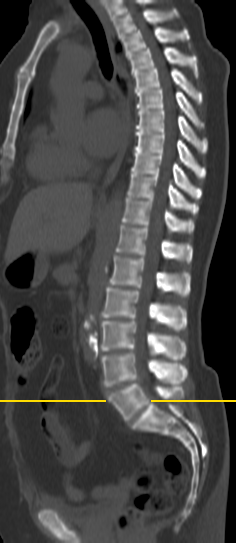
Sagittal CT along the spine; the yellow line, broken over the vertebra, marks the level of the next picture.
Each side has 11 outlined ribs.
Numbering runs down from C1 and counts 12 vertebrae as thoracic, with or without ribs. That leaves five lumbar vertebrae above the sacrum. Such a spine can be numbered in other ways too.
The line crosses the L5 vertebral body.
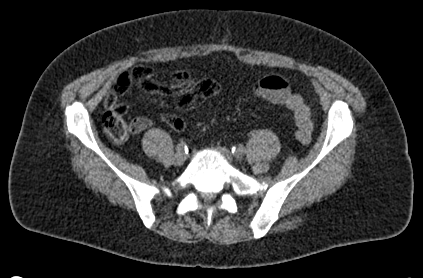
CT, axial slice, soft-tissue window.
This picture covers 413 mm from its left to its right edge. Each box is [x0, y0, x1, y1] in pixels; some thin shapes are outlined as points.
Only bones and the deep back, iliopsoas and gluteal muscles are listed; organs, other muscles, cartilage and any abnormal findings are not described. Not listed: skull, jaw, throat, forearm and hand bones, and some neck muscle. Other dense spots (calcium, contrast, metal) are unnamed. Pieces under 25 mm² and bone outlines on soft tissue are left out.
On this slice:
L5 vertebra: [177, 151, 253, 193] and [188, 199, 196, 210]
Left ilium: outline 334,100 341,100 349,109 352,120 349,134 292,186 279,206 275,221 264,235 254,238 250,225 267,192 276,183 303,171 319,154 327,136 328,112
Right ilium: outline 76,100 87,111 93,138 105,156 131,179 155,188 149,202 153,214 150,227 143,224 133,194 125,182 99,154 68,130 66,106
Sacrum: [250, 182, 266, 193] and [223, 197, 233, 205] and [162, 188, 170, 196]
Left deep back muscles: [211, 216, 247, 242]
Right deep back muscles: [159, 208, 202, 241]
Left gluteus maximus: [290, 219, 299, 224]
Left gluteus medius: [282, 137, 353, 215]
Right gluteus medius: [70, 142, 133, 208]
Left psoas: [245, 131, 278, 168]
Left iliacus: outline 325,122 326,136 312,161 284,178 274,178 288,157 304,154 316,142
Right psoas: [142, 129, 175, 164]
Right iliacus: outline 102,146 141,166 146,171 147,178 134,178 117,167 106,156